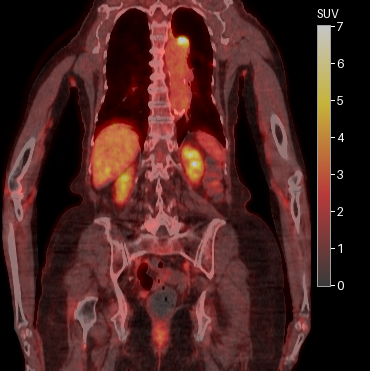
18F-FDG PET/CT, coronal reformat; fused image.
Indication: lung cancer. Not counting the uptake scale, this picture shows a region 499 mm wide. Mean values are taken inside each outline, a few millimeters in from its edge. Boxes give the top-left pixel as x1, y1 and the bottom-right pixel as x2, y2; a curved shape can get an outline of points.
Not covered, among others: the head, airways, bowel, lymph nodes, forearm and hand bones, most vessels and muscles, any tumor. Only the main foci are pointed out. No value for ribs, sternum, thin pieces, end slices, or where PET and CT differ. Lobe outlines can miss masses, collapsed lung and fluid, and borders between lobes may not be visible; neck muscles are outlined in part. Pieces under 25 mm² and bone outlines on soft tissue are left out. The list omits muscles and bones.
The plane lies in the back part of the trunk.
[{"structure": "left kidney", "location": "x1=181 y1=146 x2=203 y2=184", "uptake": "SUVmean 4.8"}, {"structure": "right kidney", "location": "x1=115 y1=167 x2=133 y2=203", "uptake": "SUVmean 4.4"}, {"structure": "liver", "location": "x1=92 y1=125 x2=139 y2=189", "uptake": "SUVmean 3.4"}, {"structure": "left lower lobe", "location": "x1=177 y1=58 x2=224 y2=145", "uptake": "SUVmean 0.9"}, {"structure": "right lower lobe", "location": "x1=94 y1=40 x2=151 y2=147", "uptake": "SUVmean 0.9"}, {"structure": "left upper lobe", "location": "x1=171 y1=7 x2=212 y2=69", "uptake": "SUVmean 0.6"}, {"structure": "right upper lobe", "location": "x1=106 y1=9 x2=148 y2=71", "uptake": "SUVmean 0.5"}, {"structure": "spleen", "location": "x1=196 y1=132 x2=222 y2=163", "uptake": "SUVmean 2.5"}, {"structure": "aorta", "location": "x1=165 y1=39 x2=189 y2=115", "uptake": "SUVmean 2.9 outside the focus"}]
Increased uptake in or close to the left kidney lies at x1=185 y1=151 x2=196 y2=157 and x1=190 y1=162 x2=198 y2=168; brightest of these: peak above SUV 7, the top of the scale. On PET there is increased uptake at x1=121 y1=176 x2=126 y2=180, in or next to the right kidney (peak SUV 5.9 in this picture).
Focal uptake at the edge of the aorta, at x1=178 y1=35 x2=187 y2=45: peak above SUV 7, the top of the scale.